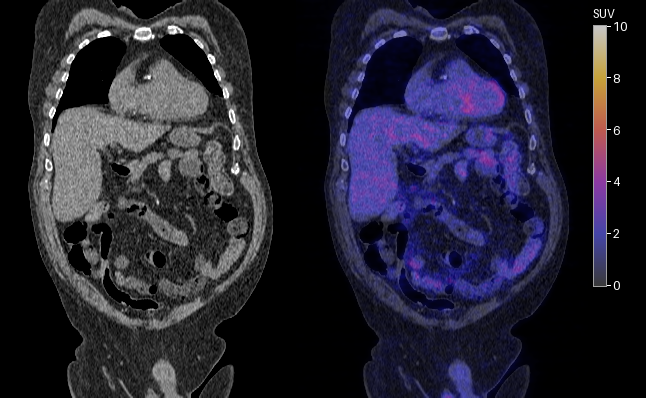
FDG PET/CT, coronal slice; left: CT; right: fused PET/CT.
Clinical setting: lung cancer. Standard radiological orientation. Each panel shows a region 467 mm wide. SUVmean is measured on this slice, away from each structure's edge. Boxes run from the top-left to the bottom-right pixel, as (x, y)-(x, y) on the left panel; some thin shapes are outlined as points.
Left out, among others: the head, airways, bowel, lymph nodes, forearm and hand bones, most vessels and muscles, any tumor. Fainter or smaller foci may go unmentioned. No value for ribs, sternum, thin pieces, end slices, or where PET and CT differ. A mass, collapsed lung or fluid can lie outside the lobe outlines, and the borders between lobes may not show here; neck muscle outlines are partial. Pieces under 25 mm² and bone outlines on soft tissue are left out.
The plane lies in the middle of the trunk.
| Structure | Location | Uptake |
|---|---|---|
| liver | (51, 107)-(168, 221) | SUVmean 2.3 |
| right lower lobe | (53, 111)-(59, 127) | - |
| right middle lobe | (57, 71)-(114, 110) | SUVmean 0.4, well below the liver |
| left upper lobe | outline (166, 36) (186, 36) (193, 41) (207, 58) (222, 95) (210, 91) (189, 68) (185, 67) (179, 59) (161, 46) (161, 39) | SUVmean 0.5, well below the liver |
| right upper lobe | (70, 38)-(123, 74) | SUVmean 0.4, well below the liver |
| pancreas | (131, 152)-(163, 179) | SUVmean 1.6, below the liver |
| stomach | (169, 128)-(199, 145) | SUVmean 1.8, below the liver |
| myocardium | (159, 79)-(209, 119) | SUVmean 2.9, above the liver |
| right atrium | (107, 68)-(137, 115) | SUVmean 1.8, below the liver |
| left ventricle | (173, 86)-(204, 114) | SUVmean 2.4, similar to the liver |
| right ventricle | (137, 60)-(183, 121) | SUVmean 2.0, similar to the liver |
| portal and splenic vein | (109, 143)-(114, 147) | - |
| sternum | (134, 26)-(151, 38) | - |
| right ribs | (98, 32)-(109, 37) and (79, 39)-(87, 48) and (67, 54)-(73, 63) and (62, 73)-(67, 80) and (56, 90)-(61, 98) and (49, 107)-(55, 117) and (44, 133)-(48, 144) and (45, 158)-(52, 170) | - |
| left ribs | (175, 26)-(181, 33) and (194, 39)-(202, 48) and (208, 54)-(214, 63) and (214, 71)-(219, 80) and (223, 88)-(227, 98) and (229, 109)-(234, 123) and (234, 135)-(238, 147) | - |